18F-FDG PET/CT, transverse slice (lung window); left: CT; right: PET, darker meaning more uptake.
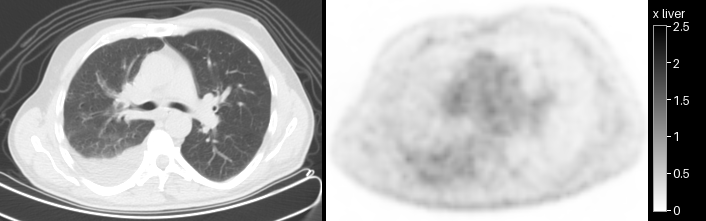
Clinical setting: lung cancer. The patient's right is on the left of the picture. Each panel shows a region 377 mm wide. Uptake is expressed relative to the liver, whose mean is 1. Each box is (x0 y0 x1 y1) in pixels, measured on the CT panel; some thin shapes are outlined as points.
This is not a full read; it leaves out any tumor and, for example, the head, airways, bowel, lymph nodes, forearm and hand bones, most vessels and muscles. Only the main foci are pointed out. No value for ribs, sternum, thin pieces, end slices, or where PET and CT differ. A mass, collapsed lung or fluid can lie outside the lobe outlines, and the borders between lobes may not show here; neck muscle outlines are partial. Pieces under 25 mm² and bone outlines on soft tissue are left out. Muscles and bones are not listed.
Thoracic level.
[{"structure": "left lower lobe", "location": "(180 120 262 181)", "uptake": "mean uptake 0.2 times the liver's"}, {"structure": "right lower lobe", "location": "(66 120 154 159)", "uptake": "mean uptake 0.5 times the liver's"}, {"structure": "left upper lobe", "location": "(164 29 270 137)", "uptake": "mean uptake 0.2 times the liver's"}, {"structure": "right upper lobe", "location": "(64 38 164 134)", "uptake": "mean uptake 0.3 times the liver's"}, {"structure": "aorta", "location": "(143 54 173 83) and (165 112 191 137)", "uptake": "mean uptake 0.8 times the liver's"}, {"structure": "pulmonary artery", "location": "outline 180,67 189,72 196,101 212,113 212,123 203,121 196,107 167,93 166,89", "uptake": "mean uptake 0.7 times the liver's"}]